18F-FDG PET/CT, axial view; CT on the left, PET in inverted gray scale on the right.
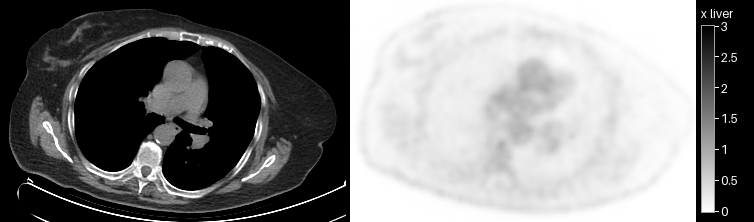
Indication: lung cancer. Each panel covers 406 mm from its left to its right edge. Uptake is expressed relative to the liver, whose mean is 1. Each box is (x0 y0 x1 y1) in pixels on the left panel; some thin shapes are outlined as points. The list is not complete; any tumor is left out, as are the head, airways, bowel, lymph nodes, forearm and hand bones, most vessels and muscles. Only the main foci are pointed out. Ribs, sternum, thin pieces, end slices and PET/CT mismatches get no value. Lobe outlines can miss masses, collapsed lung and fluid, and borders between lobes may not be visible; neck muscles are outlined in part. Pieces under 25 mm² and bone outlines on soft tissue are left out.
Chest.
On this slice:
- Left lower lobe: (163 131 228 189); mean uptake 0.3 times the liver's
- Right lower lobe: (75 108 157 171); mean uptake 0.3 times the liver's
- Right middle lobe: (75 82 114 112)
- Left upper lobe: (202 47 260 170); mean uptake 0.2 times the liver's
- Right upper lobe: (81 38 198 116); mean uptake 0.2 times the liver's
- Aorta: (163 61 190 90) and (153 123 175 144); mean uptake 0.8 times the liver's
- Pulmonary artery: (153 81 206 121) and (195 136 206 147); mean uptake 0.7 times the liver's
- Left deep back muscles: (144 184 168 199)
- Right deep back muscles: (115 179 137 191)
- Left scapula: (243 156 274 180)
- Right scapula: (43 122 70 160)
- Sternum: (179 32 201 42)
- Vertebrae (parts of two levels): outline 146,143 152,143 160,149 155,175 163,190 147,177 152,168 146,164 139,168 141,176 122,180 136,168 139,149 and (139 181 146 191)
- Right ribs: (112 33 148 51) and (79 63 91 77) and (69 85 76 100) and (68 112 73 135) and outline 134,162 135,165 130,171 120,178 114,179 99,175 87,168 89,164 92,164 102,171 120,172 129,168
- Left ribs: (228 49 247 66) and (259 86 264 104) and (254 120 261 140) and (234 150 249 174) and outline 160,167 162,176 172,187 185,191 205,190 203,194 198,197 190,197 169,192 157,174